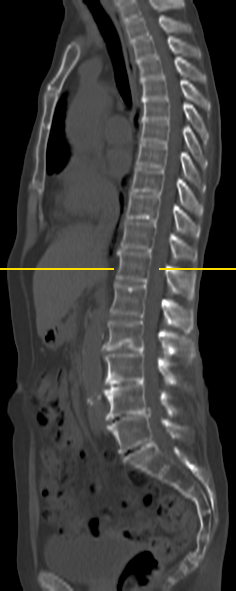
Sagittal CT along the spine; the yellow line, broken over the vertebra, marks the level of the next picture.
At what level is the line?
The line crosses the T12 vertebral body.
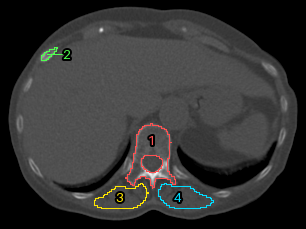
CT, axial slice, bone window.
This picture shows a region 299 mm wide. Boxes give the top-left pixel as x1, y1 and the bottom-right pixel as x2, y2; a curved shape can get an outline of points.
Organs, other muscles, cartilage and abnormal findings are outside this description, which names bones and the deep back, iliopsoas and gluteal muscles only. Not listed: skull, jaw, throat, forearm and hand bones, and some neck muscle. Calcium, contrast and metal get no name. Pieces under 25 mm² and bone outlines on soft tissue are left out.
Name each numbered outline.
1: T12 vertebra
2: right 7th rib
3: right deep back muscles
4: left deep back muscles
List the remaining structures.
Left 7th rib: x1=261 y1=63 x2=276 y2=74
Left 8th rib: x1=281 y1=97 x2=287 y2=110
Left 9th rib: x1=278 y1=127 x2=285 y2=143
Left 10th rib: x1=257 y1=164 x2=271 y2=179
Left 11th rib: x1=214 y1=191 x2=230 y2=196
Left 12th rib: x1=173 y1=167 x2=188 y2=178
Right 8th rib: x1=24 y1=78 x2=31 y2=90
Right 9th rib: x1=17 y1=115 x2=22 y2=131
Right 10th rib: x1=29 y1=158 x2=42 y2=176
Right 11th rib: x1=72 y1=192 x2=91 y2=197
Right 12th rib: x1=123 y1=159 x2=129 y2=171